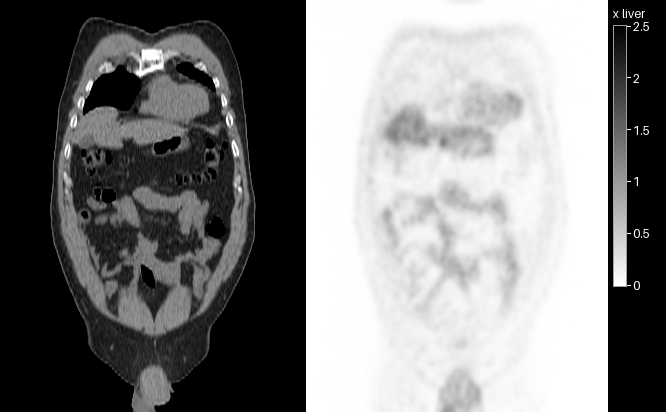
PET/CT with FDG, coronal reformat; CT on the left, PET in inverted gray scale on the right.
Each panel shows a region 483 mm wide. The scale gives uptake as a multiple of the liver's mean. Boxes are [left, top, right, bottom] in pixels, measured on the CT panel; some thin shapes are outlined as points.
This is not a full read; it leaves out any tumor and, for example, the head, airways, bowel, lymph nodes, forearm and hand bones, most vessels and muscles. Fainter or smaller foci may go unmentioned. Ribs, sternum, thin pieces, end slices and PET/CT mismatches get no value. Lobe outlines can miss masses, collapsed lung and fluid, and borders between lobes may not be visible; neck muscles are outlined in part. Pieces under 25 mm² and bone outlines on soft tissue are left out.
The plane lies in the front part of the trunk.
The gallbladder is at [78, 134, 93, 149], mean uptake 0.8 times the liver's. The liver is at [73, 106, 186, 149], mean uptake on this slice 0.9 times the whole liver's mean. Right middle lobe, [84, 78, 139, 111], mean uptake 0.2 times the liver's. Left upper lobe at outline 184,62 188,62 188,65 196,69 197,72 203,72 204,75 207,75 213,81 213,86 208,86 202,80 196,80 195,77 189,77 183,71 178,71 178,66 183,66. Right upper lobe: [103, 69, 134, 77]. Stomach, [151, 134, 188, 155], mean uptake 0.6 times the liver's. Myocardium at [181, 84, 209, 114]. Left ventricle: [190, 94, 204, 108]. Right ventricle, [143, 78, 193, 121], mean uptake 0.5 times the liver's. Sternum: [138, 50, 164, 77]. The right ribs are at [86, 81, 92, 90] and [78, 97, 83, 108] and [71, 115, 76, 127] and [64, 144, 69, 155]. Left ribs: [214, 78, 218, 86] and [222, 97, 226, 105] and [227, 115, 232, 127] and [232, 140, 237, 155].